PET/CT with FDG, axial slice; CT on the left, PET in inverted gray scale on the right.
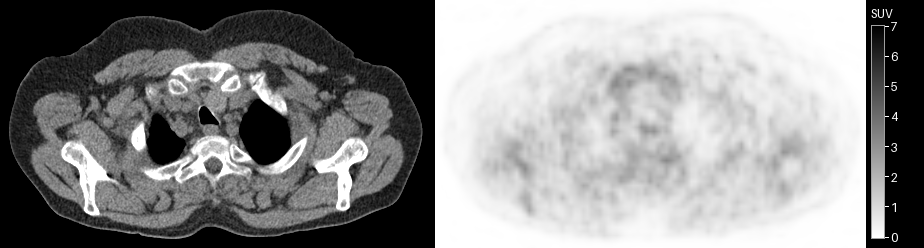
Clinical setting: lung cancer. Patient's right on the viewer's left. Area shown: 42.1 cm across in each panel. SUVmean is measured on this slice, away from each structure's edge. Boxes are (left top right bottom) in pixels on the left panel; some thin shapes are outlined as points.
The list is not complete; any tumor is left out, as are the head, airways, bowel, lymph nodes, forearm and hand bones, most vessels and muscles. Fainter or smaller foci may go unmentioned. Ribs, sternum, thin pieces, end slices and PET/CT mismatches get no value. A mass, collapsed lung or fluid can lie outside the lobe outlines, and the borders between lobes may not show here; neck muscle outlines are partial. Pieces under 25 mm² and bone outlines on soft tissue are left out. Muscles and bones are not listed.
The slice passes through the thoracic inlet.
Upper lobe of the left lung (240 101 287 162): mean SUV 0.6. Upper lobe of the right lung (148 118 182 160): mean SUV 0.8. Left lobe of the thyroid, (204 92 226 112), mean SUV 1.3. Right lobe of the thyroid: (190 95 203 106).